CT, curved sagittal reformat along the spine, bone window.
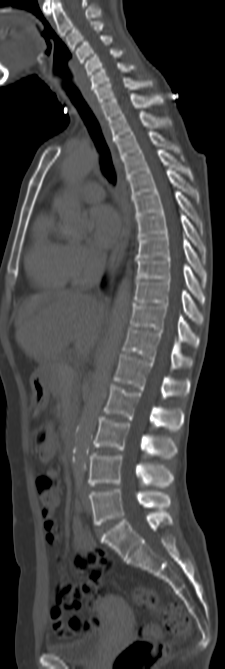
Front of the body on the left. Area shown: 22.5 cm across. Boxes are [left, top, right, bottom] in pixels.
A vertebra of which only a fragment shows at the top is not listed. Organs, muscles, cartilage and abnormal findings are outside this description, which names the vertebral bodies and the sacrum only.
Vertebral bodies, top to bottom:
- C2: [52, 0, 73, 35] (cut by the top edge)
- C3: [66, 31, 80, 46]
- C4: [77, 44, 90, 59]
- C5: [85, 57, 99, 71]
- C6: [91, 72, 106, 84]
- C7: [95, 86, 112, 98]
- T1: [103, 102, 118, 116]
- T2: [111, 118, 127, 135]
- T3: [116, 135, 137, 154]
- T4: [124, 154, 146, 174]
- T5: [130, 174, 155, 194]
- T6: [134, 194, 160, 215]
- T7: [137, 216, 165, 236]
- T8: [139, 237, 168, 257]
- T9: [137, 261, 169, 278]
- T10: [135, 282, 168, 302]
- T11: [131, 306, 163, 329]
- T12: [125, 331, 159, 356]
- L1: [116, 357, 150, 386]
- L2: [107, 387, 138, 415]
- L3: [95, 420, 127, 446]
- L4: [89, 456, 121, 482]
- L5: [91, 490, 123, 522]
- Sacrum and coccyx: [101, 513, 208, 647]